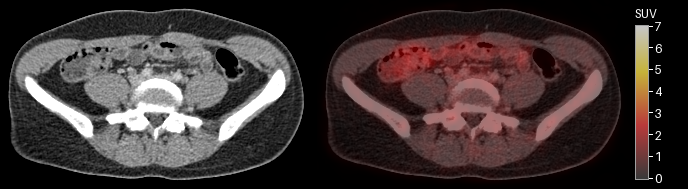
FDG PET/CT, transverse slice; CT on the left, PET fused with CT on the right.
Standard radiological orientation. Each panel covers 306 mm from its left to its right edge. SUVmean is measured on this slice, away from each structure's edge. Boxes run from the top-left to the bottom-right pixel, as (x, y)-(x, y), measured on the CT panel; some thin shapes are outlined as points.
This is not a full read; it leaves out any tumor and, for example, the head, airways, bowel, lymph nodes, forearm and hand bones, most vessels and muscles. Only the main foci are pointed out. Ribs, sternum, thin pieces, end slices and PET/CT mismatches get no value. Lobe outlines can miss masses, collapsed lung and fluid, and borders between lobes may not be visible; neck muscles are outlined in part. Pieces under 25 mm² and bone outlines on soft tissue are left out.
Lower abdomen, at the iliac crests.
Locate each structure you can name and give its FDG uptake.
[{"structure": "left common iliac artery", "location": "(172, 72)-(183, 80)"}, {"structure": "right iliac artery", "location": "(141, 68)-(151, 76)"}, {"structure": "left iliac vein", "location": "(161, 74)-(171, 79)"}, {"structure": "right common iliac vein", "location": "(129, 74)-(142, 85)"}, {"structure": "left deep back muscles", "location": "(161, 132)-(214, 165)", "uptake": "SUVmean about 0.6"}, {"structure": "right deep back muscles", "location": "(94, 128)-(151, 164)", "uptake": "SUVmean about 0.6"}, {"structure": "left psoas", "location": "(184, 74)-(225, 105)", "uptake": "SUVmean about 0.7"}, {"structure": "right psoas", "location": "(84, 74)-(128, 107)", "uptake": "SUVmean about 0.6"}, {"structure": "left ilium", "location": "outline (277, 69) (282, 69) (285, 77) (282, 93) (249, 114) (231, 136) (218, 139) (224, 121) (254, 100)", "uptake": "SUVmean about 1.0"}, {"structure": "right ilium", "location": "outline (26, 75) (50, 97) (88, 118) (93, 134) (84, 136) (63, 114) (35, 99) (24, 85)", "uptake": "SUVmean about 0.8"}, {"structure": "vertebrae (parts of two levels)", "location": "(140, 80)-(180, 97) and (107, 103)-(200, 129) and (132, 125)-(143, 128) and (167, 125)-(180, 133)", "uptake": "SUVmean about 1.2"}]